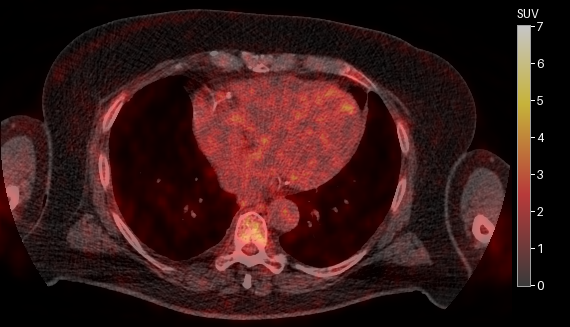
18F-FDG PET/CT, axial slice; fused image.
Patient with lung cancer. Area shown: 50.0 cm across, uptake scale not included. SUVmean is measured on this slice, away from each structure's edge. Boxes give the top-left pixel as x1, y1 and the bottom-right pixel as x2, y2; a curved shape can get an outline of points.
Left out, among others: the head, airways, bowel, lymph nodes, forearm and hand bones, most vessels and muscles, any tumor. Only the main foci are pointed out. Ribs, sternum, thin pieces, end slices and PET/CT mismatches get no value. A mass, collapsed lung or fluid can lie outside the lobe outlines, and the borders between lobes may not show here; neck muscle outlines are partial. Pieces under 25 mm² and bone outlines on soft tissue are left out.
Thoracic level.
Outlined structures:
- Lower lobe of the left lung: x1=280 y1=156 x2=399 y2=266; mean SUV 0.6
- Lower lobe of the right lung: x1=111 y1=94 x2=237 y2=259; mean SUV 0.6
- Middle lobe of the right lung: outline 175,76 185,79 182,89 188,102 166,93 141,101 126,119 125,135 111,149 112,126 121,108 146,86
- Upper lobe of the left lung: x1=352 y1=93 x2=399 y2=159 and x1=354 y1=90 x2=365 y2=106; mean SUV 0.5
- Heart muscle: outline 331,88 347,93 356,103 360,116 359,135 342,167 330,178 317,184 294,184 289,174 313,173 334,158 349,129 346,106 337,99 328,99 312,105 283,127 263,123 292,103; mean SUV 2.0
- Left atrium: x1=220 y1=148 x2=288 y2=193; mean SUV 2.1
- Right atrium: x1=192 y1=96 x2=245 y2=162; mean SUV 1.9
- Left ventricle: x1=257 y1=100 x2=348 y2=175; mean SUV 2.0
- Right ventricle: x1=235 y1=76 x2=330 y2=125; mean SUV 1.7
- Aorta: x1=268 y1=197 x2=299 y2=232; mean SUV 1.9
- Left paraspinal muscles: x1=254 y1=268 x2=303 y2=292; mean SUV 0.8
- Right paraspinal muscles: x1=191 y1=267 x2=242 y2=289; mean SUV 0.7
- Left humerus: x1=473 y1=215 x2=494 y2=242; mean SUV 1.7
- Right humerus: x1=6 y1=186 x2=19 y2=207
- Sternum: x1=247 y1=56 x2=269 y2=72
- Vertebrae (parts of two levels): x1=215 y1=213 x2=283 y2=272 and x1=243 y1=273 x2=250 y2=287; mean SUV 2.8
- Right ribs: x1=103 y1=97 x2=122 y2=132 and x1=100 y1=156 x2=108 y2=189 and outline 114,214 119,217 147,256 174,270 161,269 141,255 121,232
- Left ribs: x1=345 y1=66 x2=376 y2=89 and x1=397 y1=123 x2=408 y2=153 and x1=391 y1=180 x2=405 y2=210 and outline 363,251 364,255 356,262 333,275 314,275 294,267 297,263 312,268 334,267 and x1=277 y1=255 x2=286 y2=264